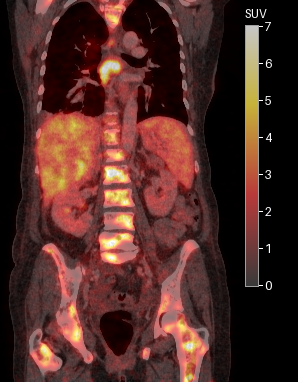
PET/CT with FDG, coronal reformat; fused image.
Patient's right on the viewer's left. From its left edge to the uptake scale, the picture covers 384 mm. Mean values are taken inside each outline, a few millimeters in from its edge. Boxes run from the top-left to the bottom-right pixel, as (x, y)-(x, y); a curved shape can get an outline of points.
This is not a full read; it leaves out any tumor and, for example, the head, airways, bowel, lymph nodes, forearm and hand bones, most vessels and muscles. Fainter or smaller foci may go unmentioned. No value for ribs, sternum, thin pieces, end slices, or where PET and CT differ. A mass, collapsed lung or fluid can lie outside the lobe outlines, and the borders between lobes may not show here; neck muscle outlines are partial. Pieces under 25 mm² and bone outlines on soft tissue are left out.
The plane lies in the middle of the trunk.
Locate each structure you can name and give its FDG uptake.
The left adrenal gland is at (138, 146)-(147, 157). Right adrenal gland at (94, 149)-(100, 175). Left kidney, (144, 167)-(177, 215), SUVmean 1.8. Right kidney, (51, 185)-(92, 235), SUVmean 2.1. Liver (37, 114)-(99, 205): SUVmean 3.2. Left lower lobe, (136, 79)-(187, 123), SUVmean 0.5. Right lower lobe (42, 52)-(103, 115): SUVmean 0.7. Left upper lobe, (122, 0)-(181, 85), SUVmean 0.4. The right upper lobe is at (48, 2)-(107, 55), SUVmean 0.6. The pancreas is at (154, 158)-(160, 162). The spleen is at (139, 116)-(193, 187), SUVmean 2.9. Aorta (122, 94)-(137, 150) and (122, 32)-(137, 48): SUVmean 1.4. The left iliac vein is at (143, 261)-(151, 275). Pulmonary artery, (132, 47)-(144, 58), SUVmean 1.2. Left gluteus medius (186, 249)-(208, 322): SUVmean 0.6. Right gluteus medius (29, 251)-(55, 327): SUVmean 0.6. The left gluteus minimus is at (179, 276)-(195, 322), SUVmean 0.6. The right gluteus minimus is at (53, 288)-(60, 313). Left psoas (133, 189)-(154, 256): SUVmean 0.9. The left iliopsoas is at (158, 251)-(178, 278), SUVmean 0.8. The right psoas is at outline (98, 189) (101, 196) (100, 218) (93, 237) (87, 243) (85, 236) (93, 220), SUVmean 0.9. Right iliacus at (68, 258)-(72, 261). The left ilium and acetabulum are at outline (189, 239) (193, 239) (198, 244) (198, 247) (188, 256) (179, 281) (179, 298) (181, 299) (182, 311) (181, 313) (168, 313) (163, 317) (159, 324) (165, 334) (160, 333) (154, 337) (154, 324) (161, 303) (161, 286) (177, 268) (183, 246), SUVmean 1.9. Left inferior pubic (ischiopubic) ramus and ischium: (142, 346)-(148, 358). Right ilium, acetabulum and ischium outline (46, 243) (51, 243) (57, 252) (61, 254) (62, 261) (67, 269) (78, 268) (79, 279) (74, 305) (83, 345) (92, 354) (90, 362) (84, 360) (79, 348) (76, 345) (72, 345) (63, 335) (63, 329) (58, 324) (56, 313) (62, 291) (60, 290) (60, 280) (58, 279) (55, 262) (51, 254) (42, 249) (42, 246): SUVmean 2.4. Sacrum (101, 252)-(134, 262): SUVmean 3.9. Left femur, (161, 310)-(207, 381), SUVmean 2.4 outside the foci. The right femur is at (29, 328)-(61, 374), SUVmean 1.9 away from the focus. Left humerus: (185, 0)-(196, 2). The left scapula is at (179, 0)-(189, 6). The right scapula is at (36, 0)-(51, 14), SUVmean 1.5. The vertebrae (parts of 9 levels) are at (105, 0)-(123, 8) and (105, 9)-(120, 21) and (109, 23)-(115, 26) and (105, 130)-(116, 133) and (108, 139)-(115, 143) and (107, 149)-(121, 160) and (103, 164)-(129, 183) and (103, 188)-(134, 206) and (104, 211)-(134, 229) and (99, 232)-(135, 249), SUVmean 3.8 away from the foci. Right ribs: (65, 0)-(75, 5) and (100, 4)-(103, 10) and (52, 16)-(59, 23) and (46, 30)-(50, 42) and (41, 51)-(46, 58) and (40, 65)-(44, 73) and (38, 84)-(43, 93) and (37, 101)-(40, 112) and (37, 128)-(39, 137) and (35, 166)-(37, 172). Left ribs: (157, 2)-(170, 12) and (172, 19)-(177, 25) and (177, 35)-(182, 44) and (179, 50)-(184, 57) and (180, 63)-(184, 72) and (182, 80)-(185, 89) and (183, 98)-(187, 107) and (188, 124)-(191, 133) and (195, 161)-(198, 171).
A focus of increased uptake lies in the spine, at (105, 168)-(124, 180); peak above SUV 7, the top of the scale. Focal uptake in the chest, near the midline, next to the right lower lobe, at (100, 60)-(119, 82): peak above SUV 7, the top of the scale. Focal uptake in the spine, at (102, 239)-(117, 247): peak above SUV 7, the top of the scale. A focus of increased uptake lies in the left femur, at (183, 341)-(194, 350); peak above SUV 7, the top of the scale. A focus of increased uptake lies in the right femur, at (41, 345)-(47, 354); peak SUV 6.3 in this picture. Focal uptake in the spine, at (119, 234)-(128, 237): peak SUV 6.2 in this picture.
There is also increased uptake at (59, 178)-(62, 185) (peak SUV 5.4 in this picture).